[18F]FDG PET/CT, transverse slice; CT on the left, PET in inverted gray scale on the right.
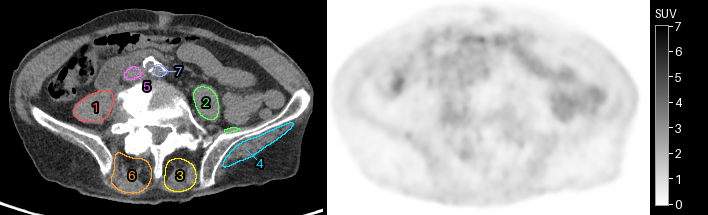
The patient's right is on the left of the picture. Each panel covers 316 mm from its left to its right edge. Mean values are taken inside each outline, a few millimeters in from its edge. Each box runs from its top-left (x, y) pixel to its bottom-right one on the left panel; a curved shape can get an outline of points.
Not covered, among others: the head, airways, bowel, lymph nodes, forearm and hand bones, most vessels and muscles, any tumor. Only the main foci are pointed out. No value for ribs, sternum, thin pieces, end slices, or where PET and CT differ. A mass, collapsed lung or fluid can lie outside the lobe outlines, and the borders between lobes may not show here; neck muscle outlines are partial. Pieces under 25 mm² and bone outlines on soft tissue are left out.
Pelvis.
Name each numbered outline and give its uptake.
1: right psoas, SUVmean about 0.7
2: left psoas and iliacus, SUVmean about 0.7
3: left deep back muscles, SUVmean about 0.9
4: left gluteus medius, SUVmean about 0.6
5: inferior vena cava
6: right deep back muscles, SUVmean about 0.7
7: left common iliac artery
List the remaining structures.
Right gluteus medius: (66, 137) to (76, 143)
Left ilium: outline (301, 89) (309, 98) (297, 117) (235, 142) (216, 167) (212, 184) (201, 186) (203, 159) (219, 136) (251, 130) (274, 119); SUVmean about 1.2
Right ilium: outline (33, 108) (62, 124) (97, 137) (110, 153) (109, 169) (103, 173) (95, 156) (83, 144) (41, 124) (33, 115); SUVmean about 1.3
Sacrum: (204, 140) to (209, 145)
Vertebrae (parts of two levels): (121, 85) to (151, 117) and outline (178, 101) (187, 106) (193, 120) (205, 132) (199, 140) (195, 142) (189, 138) (188, 144) (167, 153) (162, 158) (161, 173) (157, 177) (152, 146) (162, 144) (172, 129) (145, 124) (149, 137) (140, 134) (134, 141) (132, 152) (125, 142) (127, 135) (112, 132) (112, 127) (130, 120) (138, 121) (144, 113) (165, 110) and (134, 134) to (149, 153); SUVmean about 1.3